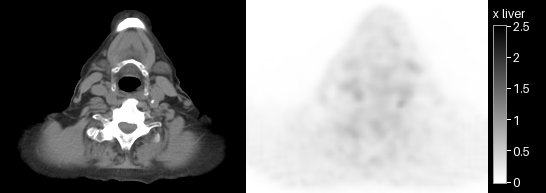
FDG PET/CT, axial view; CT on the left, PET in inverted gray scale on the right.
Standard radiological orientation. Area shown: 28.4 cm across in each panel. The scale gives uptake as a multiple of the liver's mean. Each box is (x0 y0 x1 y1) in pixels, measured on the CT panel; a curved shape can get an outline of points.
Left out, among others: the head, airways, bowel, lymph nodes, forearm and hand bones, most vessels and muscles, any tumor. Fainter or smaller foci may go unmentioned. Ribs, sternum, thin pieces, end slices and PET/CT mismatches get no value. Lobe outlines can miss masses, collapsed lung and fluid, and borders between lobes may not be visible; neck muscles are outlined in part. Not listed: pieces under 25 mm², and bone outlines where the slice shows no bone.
Level of the lower cervical spine.
Left deep back muscles (part), (132 140 155 163), mean uptake 0.4 times the liver's. The right deep back muscles (part) are at (94 142 117 162), mean uptake 0.4 times the liver's. The vertebrae (parts of three levels) are at (115 100 143 117) and outline 114,111 128,118 142,116 144,124 159,122 160,125 153,126 138,136 128,149 123,149 111,130 93,117 98,114 111,121 and (93 128 112 141) and (155 135 158 140), mean uptake 0.4 times the liver's. The right rib is at (87 128 96 135).